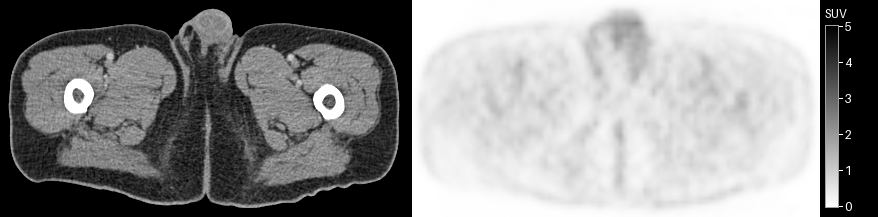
PET/CT with FDG, axial slice; left: CT; right: PET, darker meaning more uptake.
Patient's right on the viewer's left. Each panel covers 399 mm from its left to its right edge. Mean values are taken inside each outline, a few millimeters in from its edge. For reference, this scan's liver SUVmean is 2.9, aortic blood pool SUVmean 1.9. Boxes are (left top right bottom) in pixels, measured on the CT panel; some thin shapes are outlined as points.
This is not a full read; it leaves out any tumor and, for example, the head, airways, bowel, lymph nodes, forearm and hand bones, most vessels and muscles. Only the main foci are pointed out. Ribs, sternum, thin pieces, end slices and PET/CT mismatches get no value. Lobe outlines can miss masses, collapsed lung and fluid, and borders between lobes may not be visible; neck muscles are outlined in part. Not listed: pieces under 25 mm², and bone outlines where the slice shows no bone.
Level of the upper thighs, below the pelvic bones.
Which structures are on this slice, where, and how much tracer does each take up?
| Structure | Location | Uptake |
|---|---|---|
| left gluteus maximus | (268 131 344 180) | mean SUV 0.6 |
| right gluteus maximus | (68 134 147 171) | mean SUV 0.6 |
| left femur | (313 84 344 119) | mean SUV 1.0 |
| right femur | (64 78 93 113) | mean SUV 0.9 |